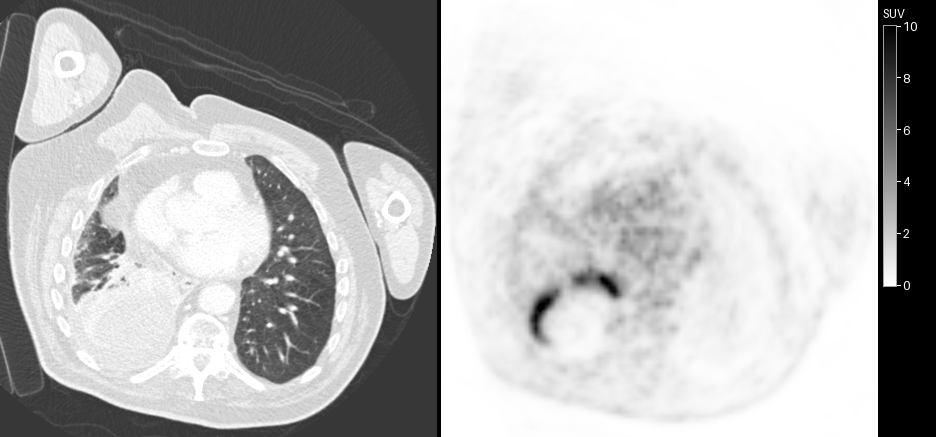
PET/CT with FDG, axial slice (lung window); left: CT; right: PET, darker meaning more uptake.
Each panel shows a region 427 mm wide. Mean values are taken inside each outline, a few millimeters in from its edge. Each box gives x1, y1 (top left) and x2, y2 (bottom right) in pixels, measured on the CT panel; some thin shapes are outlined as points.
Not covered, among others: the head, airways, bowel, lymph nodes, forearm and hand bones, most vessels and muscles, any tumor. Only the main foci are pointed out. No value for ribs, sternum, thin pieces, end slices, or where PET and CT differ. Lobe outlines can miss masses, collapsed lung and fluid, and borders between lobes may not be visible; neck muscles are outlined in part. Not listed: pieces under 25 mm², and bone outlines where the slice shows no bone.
The slice passes through the chest.
Left lower lobe x1=234 y1=265 x2=335 y2=382: SUVmean 0.5. Right lower lobe: x1=71 y1=224 x2=125 y2=292. Right middle lobe at x1=82 y1=221 x2=100 y2=236. Left upper lobe x1=245 y1=154 x2=335 y2=270: SUVmean 0.6. Right upper lobe at x1=96 y1=177 x2=118 y2=213. Myocardium x1=216 y1=200 x2=272 y2=264: SUVmean 2.2. The left atrium is at x1=179 y1=231 x2=238 y2=275, SUVmean 3.0. Right atrium x1=134 y1=185 x2=175 y2=248: SUVmean 2.7. The left ventricle is at x1=209 y1=216 x2=256 y2=256, SUVmean 2.1. The right ventricle is at x1=191 y1=171 x2=242 y2=207, SUVmean 2.6. Aorta x1=165 y1=197 x2=208 y2=233 and x1=199 y1=283 x2=235 y2=313: SUVmean 2.9. The left deep back muscles are at x1=206 y1=380 x2=247 y2=404, SUVmean 0.6. Right deep back muscles, x1=146 y1=374 x2=192 y2=401, SUVmean 0.7. Left humerus, x1=382 y1=192 x2=410 y2=222, SUVmean 0.7. Right humerus, x1=54 y1=51 x2=83 y2=77, SUVmean 0.3. Sternum: x1=196 y1=145 x2=227 y2=153. Vertebrae (parts of two levels), x1=179 y1=314 x2=227 y2=345 and outline 225,340 227,376 220,379 208,373 199,391 202,399 197,399 196,380 190,373 176,378 171,375 171,368 182,361 179,343 188,348 216,351 219,348 216,346 221,348, SUVmean 1.4. Right ribs at x1=122 y1=148 x2=144 y2=167 and x1=88 y1=180 x2=102 y2=199 and x1=72 y1=212 x2=82 y2=228 and x1=62 y1=237 x2=70 y2=255 and x1=54 y1=265 x2=64 y2=282 and x1=52 y1=289 x2=62 y2=308 and x1=59 y1=317 x2=70 y2=336 and x1=79 y1=351 x2=99 y2=368 and x1=133 y1=360 x2=166 y2=381. Left ribs at x1=276 y1=160 x2=298 y2=184 and x1=314 y1=200 x2=325 y2=221 and x1=328 y1=232 x2=336 y2=248 and x1=337 y1=260 x2=347 y2=271 and x1=337 y1=279 x2=347 y2=295 and x1=336 y1=303 x2=345 y2=321 and x1=328 y1=334 x2=338 y2=352 and outline 230,359 256,380 261,388 248,384 229,370 228,362 and x1=300 y1=368 x2=319 y2=381.
There is a focus of increased uptake in the chest, right of the midline (peak above SUV 10, the top of the scale), at x1=88 y1=287 x2=118 y2=340. A focus of increased uptake lies in the chest, right of the midline, at x1=131 y1=267 x2=180 y2=298; peak above SUV 10, the top of the scale.